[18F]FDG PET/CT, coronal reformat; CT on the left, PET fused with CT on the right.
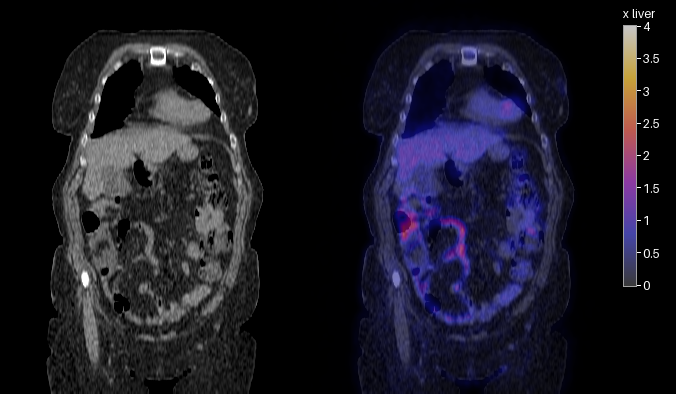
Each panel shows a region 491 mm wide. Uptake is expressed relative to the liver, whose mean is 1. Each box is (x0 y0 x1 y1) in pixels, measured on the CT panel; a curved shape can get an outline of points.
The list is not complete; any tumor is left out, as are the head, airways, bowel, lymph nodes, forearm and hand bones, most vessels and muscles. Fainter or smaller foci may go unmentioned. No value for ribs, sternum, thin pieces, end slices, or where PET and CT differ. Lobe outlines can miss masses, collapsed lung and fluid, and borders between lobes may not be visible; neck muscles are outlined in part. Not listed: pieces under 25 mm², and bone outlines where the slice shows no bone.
The plane lies in the front part of the trunk.
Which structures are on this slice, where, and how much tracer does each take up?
| Structure | Location | Uptake |
|---|---|---|
| gallbladder | (103 166 129 196) | mean uptake 0.6 times the liver's |
| liver | (83 128 190 199) | mean uptake on this slice 0.9 times the whole liver's mean |
| right middle lobe | (92 91 133 137) | mean uptake 0.3 times the liver's |
| left upper lobe | outline 174,69 176,72 177,69 189,69 190,72 195,72 196,75 206,78 210,90 214,94 215,105 219,109 218,115 215,112 215,106 207,96 196,96 191,90 183,87 | mean uptake 0.1 times the liver's |
| right upper lobe | (103 63 140 93) | mean uptake 0.2 times the liver's |
| stomach | (177 144 198 162) and (147 166 157 174) | mean uptake 0.6 times the liver's |
| myocardium | (186 100 209 121) | - |
| left ventricle | (196 109 204 118) | - |
| right ventricle | (153 91 192 124) | mean uptake 0.6 times the liver's |
| right ilium | (81 272 88 287) | - |
| sternum | (150 47 165 65) | - |
| right ribs | (103 78 106 83) and (95 94 99 102) and (89 113 94 121) and (82 134 86 146) | - |
| left ribs | (208 78 212 83) and (215 94 219 102) and (221 113 225 121) and (231 134 235 140) | - |
Further areas of uptake in the abdomen or pelvis: (92 228 94 237) and (100 225 102 227); highest among them: peak uptake 2.1 times the liver's mean.